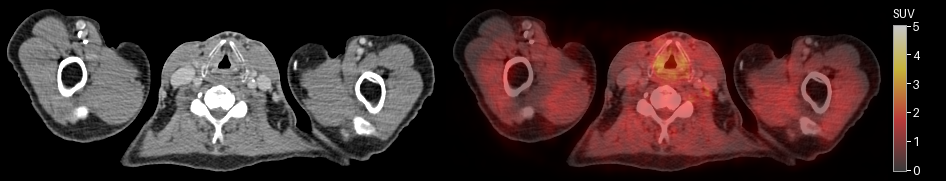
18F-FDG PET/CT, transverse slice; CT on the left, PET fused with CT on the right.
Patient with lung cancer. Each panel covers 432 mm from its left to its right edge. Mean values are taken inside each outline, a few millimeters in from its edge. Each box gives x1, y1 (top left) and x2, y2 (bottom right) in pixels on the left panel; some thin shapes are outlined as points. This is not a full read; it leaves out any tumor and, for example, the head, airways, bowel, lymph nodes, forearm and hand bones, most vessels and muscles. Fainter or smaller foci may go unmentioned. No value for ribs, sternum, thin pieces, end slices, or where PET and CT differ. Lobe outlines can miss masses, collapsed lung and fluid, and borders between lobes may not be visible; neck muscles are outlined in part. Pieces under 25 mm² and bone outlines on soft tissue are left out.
Level of the middle cervical spine.
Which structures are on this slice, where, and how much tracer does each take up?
Left deep back muscles (part): x1=228 y1=126 x2=243 y2=142. Right deep back muscles (part) at x1=190 y1=133 x2=198 y2=139. Left humerus x1=356 y1=71 x2=385 y2=113: SUVmean 0.5. Right humerus x1=57 y1=56 x2=86 y2=97: SUVmean 0.7. Left scapula: x1=354 y1=118 x2=374 y2=134. Right scapula at x1=72 y1=107 x2=86 y2=118. The cervical vertebrae (parts of two levels) are at x1=207 y1=86 x2=233 y2=105 and x1=205 y1=97 x2=213 y2=107 and outline 196,99 206,106 207,112 216,120 223,119 240,102 246,105 246,112 241,116 230,116 219,126 221,138 217,136 213,141 216,133 214,123 203,113 191,110 191,103 and x1=224 y1=99 x2=233 y2=109.
There is a focus of increased uptake at the level of the middle of the neck, near the midline, in front of the spine (peak SUV 3.0 in this picture), at x1=210 y1=59 x2=216 y2=67.